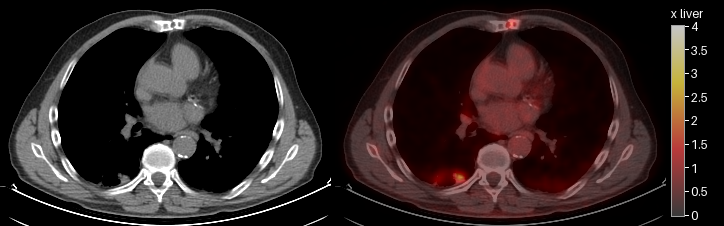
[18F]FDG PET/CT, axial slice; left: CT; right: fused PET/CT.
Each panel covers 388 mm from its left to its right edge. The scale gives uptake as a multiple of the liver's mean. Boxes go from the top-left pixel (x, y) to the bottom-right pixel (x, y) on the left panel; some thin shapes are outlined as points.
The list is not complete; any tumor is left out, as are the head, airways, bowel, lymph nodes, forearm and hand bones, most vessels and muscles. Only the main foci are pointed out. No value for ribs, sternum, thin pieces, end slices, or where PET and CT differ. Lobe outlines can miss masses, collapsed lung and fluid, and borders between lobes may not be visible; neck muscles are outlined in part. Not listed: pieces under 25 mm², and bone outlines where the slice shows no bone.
Thoracic level.
Lower lobe of the left lung (179, 120) to (269, 192): about 0.4 x liver. The lower lobe of the right lung is at (60, 120) to (158, 184), about 0.3 x liver. Middle lobe of the right lung (58, 48) to (142, 123): about 0.2 x liver. Upper lobe of the left lung, (188, 28) to (278, 139), about 0.2 x liver. Upper lobe of the right lung (92, 29) to (165, 63): about 0.1 x liver. Left atrium (149, 101) to (199, 129): about 0.7 x liver. Aorta, (144, 64) to (180, 95) and (172, 134) to (196, 157), about 0.7 x liver. Right ventricular outflow tract where it becomes the main pulmonary artery, (171, 44) to (199, 78), about 0.6 x liver. The left paraspinal muscles are at (165, 191) to (197, 207), about 0.4 x liver. The right paraspinal muscles are at (122, 189) to (155, 206), about 0.4 x liver. The left scapula is at (262, 145) to (297, 182). Right scapula: (31, 143) to (66, 180). Sternum: (158, 19) to (183, 30). The vertebrae (parts of two levels) are at (143, 145) to (173, 185) and (152, 188) to (166, 197). Right ribs: (61, 63) to (74, 86) and (50, 109) to (56, 122) and (52, 132) to (60, 147) and (62, 159) to (76, 179) and outline (142, 169) (145, 172) (145, 176) (134, 187) (123, 192) (112, 193) (111, 191) (113, 189) (120, 188) (130, 183) (138, 176). Left ribs at (275, 79) to (282, 104) and (273, 122) to (282, 139) and (259, 151) to (272, 169) and (172, 169) to (188, 191) and (224, 181) to (248, 198).
A focus of increased uptake lies in the chest, right of the midline, next to the lower lobe of the right lung and a right rib, at (119, 172) to (129, 181); up to 2.2 x liver.